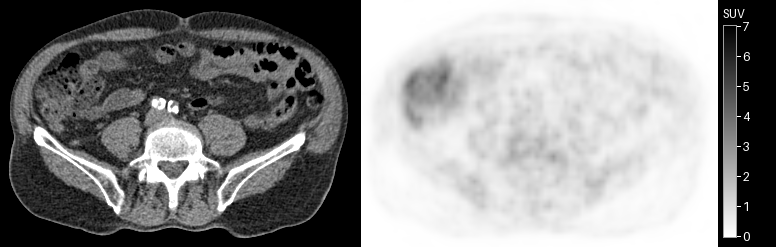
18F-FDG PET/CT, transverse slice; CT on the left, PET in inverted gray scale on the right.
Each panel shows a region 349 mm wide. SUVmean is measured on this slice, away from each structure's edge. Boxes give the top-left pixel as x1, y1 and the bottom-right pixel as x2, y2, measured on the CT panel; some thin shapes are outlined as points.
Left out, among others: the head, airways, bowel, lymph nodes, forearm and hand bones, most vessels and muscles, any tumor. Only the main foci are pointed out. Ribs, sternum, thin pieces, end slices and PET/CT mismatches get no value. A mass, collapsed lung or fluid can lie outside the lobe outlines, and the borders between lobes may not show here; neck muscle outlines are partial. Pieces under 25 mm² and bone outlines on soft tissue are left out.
Level of the iliac crests.
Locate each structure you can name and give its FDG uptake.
| Structure | Location | Uptake |
|---|---|---|
| left common iliac artery | x1=168 y1=101 x2=178 y2=112 | - |
| right common iliac artery | x1=151 y1=98 x2=164 y2=109 | - |
| left common iliac vein | x1=159 y1=112 x2=171 y2=120 | - |
| right common iliac vein | x1=143 y1=110 x2=159 y2=126 | - |
| left paraspinal muscles | x1=180 y1=186 x2=215 y2=223 | mean SUV 0.7 |
| right paraspinal muscles | x1=126 y1=184 x2=167 y2=223 | mean SUV 0.7 |
| left gluteus medius | x1=239 y1=156 x2=295 y2=197 | mean SUV 0.7 |
| right gluteus medius | outline 39,149 48,150 81,170 96,184 101,193 99,197 55,174 40,158 | mean SUV 0.6 |
| left psoas muscle | x1=202 y1=115 x2=242 y2=152 | mean SUV 1.0 |
| left iliopsoas muscle | x1=237 y1=156 x2=247 y2=162 | - |
| right psoas muscle | x1=102 y1=118 x2=139 y2=155 | mean SUV 1.1 |
| right iliacus muscle | x1=72 y1=150 x2=98 y2=162 | - |
| left iliac bone | outline 299,132 305,132 306,137 297,150 256,171 235,192 231,203 223,211 218,211 216,194 232,169 265,157 | mean SUV 1.2 |
| right iliac bone | outline 37,126 64,151 108,169 114,175 123,194 119,213 115,213 107,203 91,177 35,142 34,129 | mean SUV 1.1 |
| vertebra | x1=130 y1=128 x2=219 y2=206 | mean SUV 1.7 |